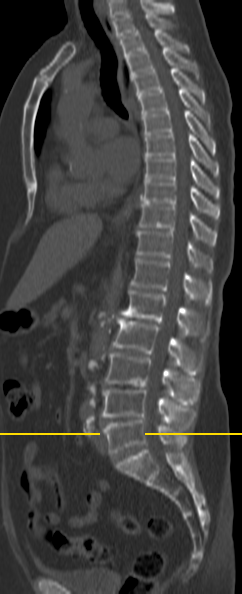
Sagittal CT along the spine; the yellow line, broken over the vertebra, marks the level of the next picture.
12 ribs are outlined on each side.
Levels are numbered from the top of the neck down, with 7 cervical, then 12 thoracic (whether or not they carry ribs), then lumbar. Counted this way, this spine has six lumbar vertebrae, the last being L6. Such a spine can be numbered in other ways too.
The line crosses the L6 vertebral body.
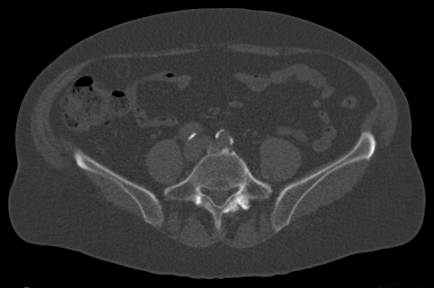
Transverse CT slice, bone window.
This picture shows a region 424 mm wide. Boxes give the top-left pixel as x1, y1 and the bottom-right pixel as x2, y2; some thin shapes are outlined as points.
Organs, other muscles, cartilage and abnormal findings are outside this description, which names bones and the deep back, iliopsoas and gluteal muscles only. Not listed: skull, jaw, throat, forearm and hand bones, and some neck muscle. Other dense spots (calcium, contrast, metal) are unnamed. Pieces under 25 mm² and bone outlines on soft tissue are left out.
On this slice:
L6 vertebra: x1=165 y1=149 x2=270 y2=228
Left ilium: outline 365,129 375,137 372,156 328,174 301,198 288,224 274,230 271,214 280,191 289,183 307,177 347,154
Right ilium: outline 74,149 81,149 95,162 155,195 164,217 161,225 146,222 134,198 113,181 77,165
Left deep back muscles: x1=226 y1=215 x2=268 y2=247
Right deep back muscles: x1=168 y1=209 x2=213 y2=245
Left gluteus medius: x1=296 y1=162 x2=365 y2=218
Right gluteus medius: x1=86 y1=174 x2=138 y2=214
Left psoas: x1=259 y1=138 x2=298 y2=177
Right psoas: x1=148 y1=140 x2=182 y2=181